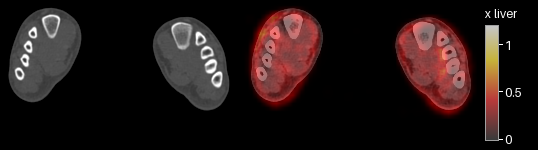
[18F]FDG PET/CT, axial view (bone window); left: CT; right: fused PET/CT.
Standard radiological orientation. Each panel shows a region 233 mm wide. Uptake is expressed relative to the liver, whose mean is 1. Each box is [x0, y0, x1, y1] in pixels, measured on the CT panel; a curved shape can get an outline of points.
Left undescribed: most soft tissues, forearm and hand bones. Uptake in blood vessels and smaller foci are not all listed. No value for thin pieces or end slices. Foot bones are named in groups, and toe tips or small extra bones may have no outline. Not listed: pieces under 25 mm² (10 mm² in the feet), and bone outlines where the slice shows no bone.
Ankle or foot level.
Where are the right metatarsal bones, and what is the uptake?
Outline 33,26 37,28 37,36 32,41 29,64 23,69 24,78 19,80 14,70 21,65 23,45 28,38 28,31 and [41, 14, 60, 39]; mean uptake 0.2 times the liver's.
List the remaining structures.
Left metatarsal bones: outline 176,22 188,23 206,38 222,73 218,88 212,85 204,69 200,49 192,42 185,49 176,46 171,33 171,26; mean uptake 0.2 times the liver's